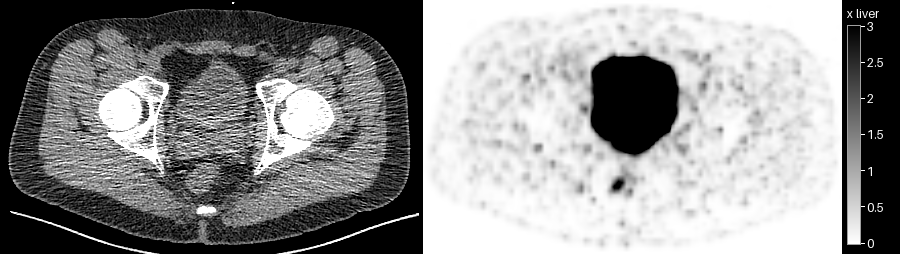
[18F]FDG PET/CT, transverse slice; left: CT; right: PET, darker meaning more uptake.
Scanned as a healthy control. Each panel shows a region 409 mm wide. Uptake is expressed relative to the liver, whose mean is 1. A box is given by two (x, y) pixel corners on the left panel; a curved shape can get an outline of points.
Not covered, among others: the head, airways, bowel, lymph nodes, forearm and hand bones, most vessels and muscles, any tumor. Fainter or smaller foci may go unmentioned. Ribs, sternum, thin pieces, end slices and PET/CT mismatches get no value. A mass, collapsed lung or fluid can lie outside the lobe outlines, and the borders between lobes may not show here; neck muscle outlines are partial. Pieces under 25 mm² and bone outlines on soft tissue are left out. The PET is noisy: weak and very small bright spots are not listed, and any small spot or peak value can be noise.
Pelvic level.
Structures:
- Urinary bladder: (178, 61)-(247, 122); peak above 3 times the liver's mean, the top of the scale
- Left external iliac or femoral artery: (288, 58)-(298, 66)
- Right external iliac or femoral artery: (137, 52)-(147, 62)
- Left external iliac or femoral vein: (273, 58)-(287, 73)
- Right external iliac or femoral vein: (146, 57)-(161, 71)
- Left gluteus maximus: (228, 146)-(379, 223); mean uptake 0.2 times the liver's
- Right gluteus maximus: outline (46, 124) (69, 146) (115, 158) (149, 175) (179, 201) (181, 211) (178, 216) (148, 213) (110, 194) (66, 182) (49, 173) (43, 162); mean uptake 0.2 times the liver's
- Left gluteus medius: (337, 112)-(369, 157); mean uptake 0.2 times the liver's
- Right gluteus medius: (45, 64)-(84, 145); mean uptake 0.3 times the liver's
- Left gluteus minimus: (331, 95)-(352, 140)
- Right gluteus minimus: (77, 98)-(102, 137)
- Left iliopsoas: (297, 55)-(327, 83); mean uptake 0.3 times the liver's
- Right iliopsoas: (108, 43)-(138, 74); mean uptake 0.5 times the liver's
- Left hip bone around the acetabulum: (256, 78)-(310, 173); mean uptake 0.4 times the liver's
- Right hip bone around the acetabulum: (109, 75)-(167, 163); mean uptake 0.3 times the liver's
- Coccyx or lowest sacrum: (197, 206)-(215, 214)
- Left femur: (280, 89)-(333, 138); mean uptake 0.2 times the liver's
- Right femur: (98, 88)-(140, 130); mean uptake 0.2 times the liver's
Increased uptake in or close to the urinary bladder lies at (168, 55)-(255, 155); peak above 3 times the liver's mean, the top of the scale. The bladder's area of uptake on PET is larger than its outline on the CT.
Further areas of uptake in the abdomen or pelvis: (189, 179)-(200, 190); peak above 3 times the liver's mean, the top of the scale.